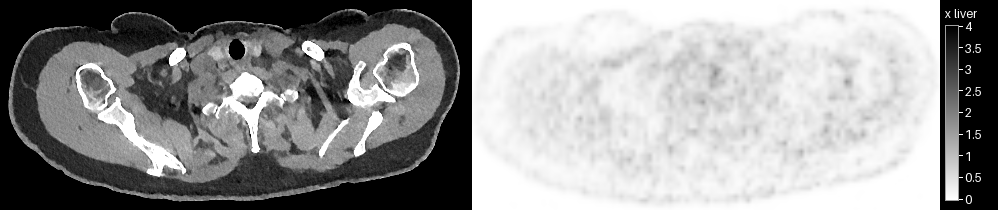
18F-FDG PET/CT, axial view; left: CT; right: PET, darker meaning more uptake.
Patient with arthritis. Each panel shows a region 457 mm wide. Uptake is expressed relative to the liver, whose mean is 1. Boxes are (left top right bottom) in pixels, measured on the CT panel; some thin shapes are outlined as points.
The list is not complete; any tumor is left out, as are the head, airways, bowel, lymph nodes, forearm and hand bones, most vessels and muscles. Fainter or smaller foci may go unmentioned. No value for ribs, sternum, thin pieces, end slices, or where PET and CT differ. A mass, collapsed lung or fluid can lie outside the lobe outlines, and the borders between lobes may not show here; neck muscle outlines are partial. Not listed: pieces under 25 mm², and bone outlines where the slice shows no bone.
Lower neck and top of the chest.
The left thyroid lobe is at (250 42 262 56). Right thyroid lobe: (209 46 226 68). The left deep back muscles are at (260 110 282 146), mean uptake 0.5 times the liver's. The right deep back muscles are at (219 115 247 149), mean uptake 0.5 times the liver's. Left clavicle: (300 38 322 57). Right clavicle: (171 46 186 64). Left humerus, (375 42 418 96), mean uptake 0.3 times the liver's. Right humerus (75 63 111 111): mean uptake 0.4 times the liver's. Left scapula, outline 361,63 358,85 366,91 378,83 397,99 380,106 382,122 366,137 363,154 355,156 353,151 363,136 367,114 358,110 349,99 349,89 and (321 129 340 156), mean uptake 0.6 times the liver's. Right scapula outline 114,97 133,117 137,136 170,154 183,167 183,173 166,170 159,176 152,174 149,171 154,166 151,158 116,125 98,117 98,111: mean uptake 0.5 times the liver's. The vertebrae (parts of two levels) are at (230 74 260 90) and outline 261,85 267,94 279,98 280,105 267,105 260,112 255,145 249,126 239,113 229,111 218,117 217,112 234,91 245,94 237,100 243,108 247,111 256,108 260,97 252,91, mean uptake 0.7 times the liver's. The right rib is at (202 104 216 114). Left rib: (282 90 298 99).